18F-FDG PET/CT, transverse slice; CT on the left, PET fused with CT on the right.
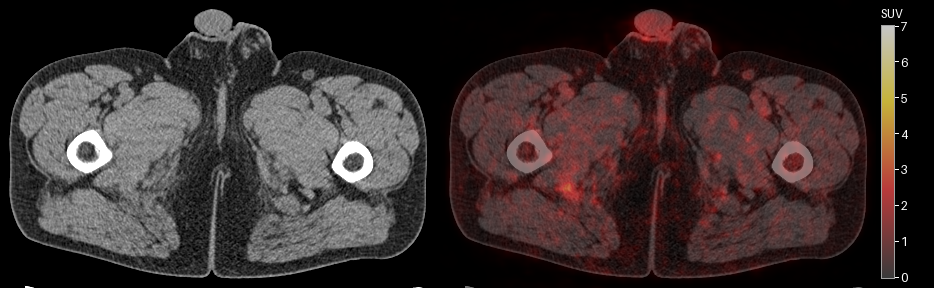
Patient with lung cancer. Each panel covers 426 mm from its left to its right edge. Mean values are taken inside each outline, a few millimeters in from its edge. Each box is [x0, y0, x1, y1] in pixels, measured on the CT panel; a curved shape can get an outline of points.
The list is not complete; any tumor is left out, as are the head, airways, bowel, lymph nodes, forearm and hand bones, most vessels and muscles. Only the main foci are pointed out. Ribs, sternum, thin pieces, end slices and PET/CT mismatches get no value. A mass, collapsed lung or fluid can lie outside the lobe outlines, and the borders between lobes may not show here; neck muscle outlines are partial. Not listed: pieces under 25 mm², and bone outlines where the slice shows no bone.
Upper thighs.
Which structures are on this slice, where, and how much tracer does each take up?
On this slice:
Left gluteus maximus: [252, 200, 388, 259]; mean SUV 0.5
Right gluteus maximus: [46, 190, 174, 252]; mean SUV 0.6
Left femur: [332, 141, 372, 182]; mean SUV 1.0
Right femur: [67, 130, 111, 172]; mean SUV 0.8